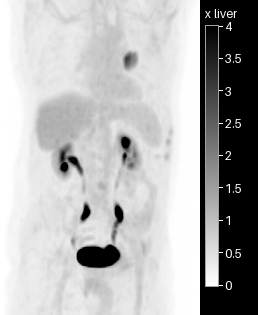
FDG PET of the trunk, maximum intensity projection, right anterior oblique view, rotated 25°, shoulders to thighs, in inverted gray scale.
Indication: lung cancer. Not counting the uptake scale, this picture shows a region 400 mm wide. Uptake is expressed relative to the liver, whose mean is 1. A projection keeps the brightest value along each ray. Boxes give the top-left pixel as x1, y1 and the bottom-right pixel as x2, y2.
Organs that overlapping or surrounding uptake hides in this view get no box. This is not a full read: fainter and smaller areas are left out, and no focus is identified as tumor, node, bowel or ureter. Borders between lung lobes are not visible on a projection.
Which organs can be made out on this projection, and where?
Heart, x1=83 y1=67 x2=148 y2=108, up to 1.1 x liver. The liver is at x1=35 y1=93 x2=122 y2=158, around 1.1 on the scale as projected. Spleen, x1=115 y1=100 x2=163 y2=158, around 0.8 on the scale as projected. Left kidney x1=112 y1=129 x2=142 y2=175: peak above the display maximum of 4 x liver. Right kidney, x1=50 y1=139 x2=82 y2=183, peak above the display maximum of 4 x liver. Bladder, x1=75 y1=244 x2=122 y2=268, peak above the display maximum of 4 x liver.
Focal uptake in the left lung field, in or next to the lower lobe of the left lung, at x1=122 y1=52 x2=138 y2=70: up to 3.1 x liver.
Further areas of uptake project over the abdomen or pelvis at x1=111 y1=204 x2=124 y2=240 and x1=79 y1=202 x2=91 y2=223; brightest of these: peak above the display maximum of 4 x liver.